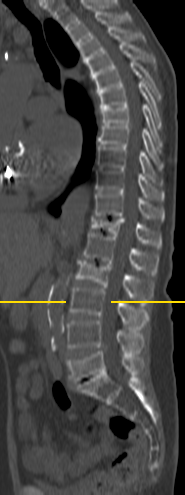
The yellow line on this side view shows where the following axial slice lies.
Level: L3.
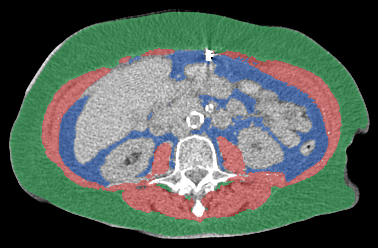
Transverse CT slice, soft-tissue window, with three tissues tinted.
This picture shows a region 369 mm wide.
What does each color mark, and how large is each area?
Blue: visceral fat, 78 cm²
Red: skeletal muscle, 102 cm²
Green: subcutaneous fat, 236 cm²